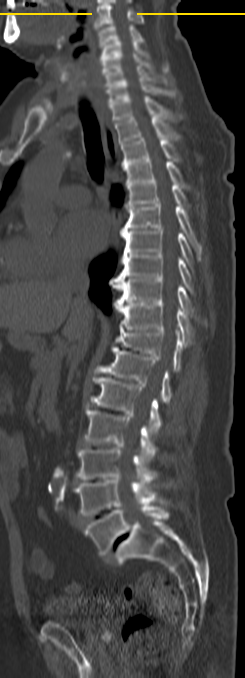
The yellow line on this side view shows where the following axial slice lies.
Level: C2.
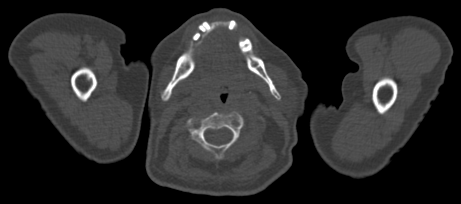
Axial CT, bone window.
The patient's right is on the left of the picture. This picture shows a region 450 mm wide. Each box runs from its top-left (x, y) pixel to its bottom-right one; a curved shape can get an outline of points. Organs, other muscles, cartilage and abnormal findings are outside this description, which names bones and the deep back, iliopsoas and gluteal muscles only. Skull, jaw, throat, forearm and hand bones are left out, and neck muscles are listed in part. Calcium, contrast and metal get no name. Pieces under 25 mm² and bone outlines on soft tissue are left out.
Labeled structures:
- C2: (187, 113) to (243, 158)
- Left humerus: (372, 77) to (397, 115)
- Right humerus: (71, 67) to (96, 101)